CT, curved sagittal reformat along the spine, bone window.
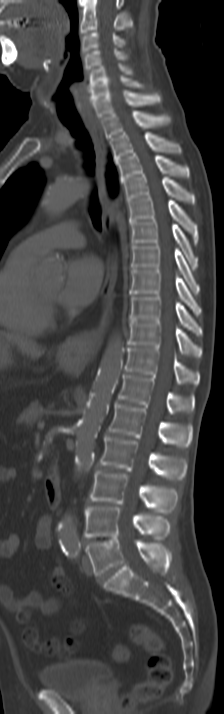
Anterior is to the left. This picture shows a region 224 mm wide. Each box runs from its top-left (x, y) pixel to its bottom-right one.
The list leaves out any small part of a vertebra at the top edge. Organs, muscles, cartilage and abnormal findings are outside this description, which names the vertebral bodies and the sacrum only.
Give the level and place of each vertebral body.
The C2 vertebra is at (80, 0) to (97, 32) (cut by the top edge). The C3 vertebra is at (81, 34) to (97, 50). C4 at (84, 52) to (100, 67). The C5 vertebra is at (90, 69) to (105, 83). C6 at (90, 82) to (108, 98). C7: (94, 99) to (112, 113). T1: (103, 117) to (121, 135). T2: (111, 136) to (130, 156). T3 at (117, 156) to (141, 176). T4 at (123, 177) to (147, 197). The T5 vertebra is at (129, 198) to (153, 219). T6 at (133, 222) to (157, 242). T7 at (133, 246) to (158, 266). T8 at (131, 273) to (160, 293). T9 at (131, 297) to (160, 319). T10 at (129, 324) to (160, 344). T11 at (126, 348) to (158, 374). T12 at (120, 375) to (153, 404). L1 at (110, 405) to (145, 434). L2 at (101, 438) to (136, 468). L3 at (92, 472) to (126, 501). L4 at (86, 507) to (118, 536). L5: (87, 539) to (122, 572). Sacrum and coccyx at (103, 564) to (194, 698).